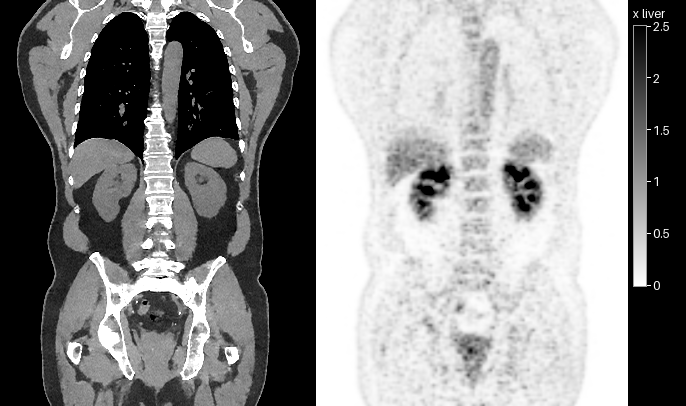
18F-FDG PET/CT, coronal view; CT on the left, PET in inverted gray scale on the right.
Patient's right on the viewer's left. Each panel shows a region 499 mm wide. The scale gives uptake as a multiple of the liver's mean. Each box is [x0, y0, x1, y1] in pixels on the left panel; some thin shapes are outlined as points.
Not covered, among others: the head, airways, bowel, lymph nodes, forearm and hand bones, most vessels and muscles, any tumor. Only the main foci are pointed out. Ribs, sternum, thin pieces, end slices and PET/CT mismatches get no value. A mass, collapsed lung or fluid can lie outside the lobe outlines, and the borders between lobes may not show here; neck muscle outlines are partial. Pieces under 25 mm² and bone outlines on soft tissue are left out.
The plane lies in the back part of the trunk.
[{"structure": "left kidney", "location": "[184, 161, 225, 216]", "uptake": "about 2.0 x liver"}, {"structure": "right kidney", "location": "[91, 162, 135, 220]", "uptake": "about 2.0 x liver"}, {"structure": "liver", "location": "[71, 137, 134, 186]", "uptake": "mean uptake on this slice 1.0 times the whole liver's mean"}, {"structure": "lower lobe of the left lung", "location": "[175, 57, 237, 156]", "uptake": "about 0.2 x liver"}, {"structure": "lower lobe of the right lung", "location": "[74, 66, 150, 159]", "uptake": "about 0.3 x liver"}, {"structure": "upper lobe of the left lung", "location": "[166, 11, 228, 70]", "uptake": "about 0.2 x liver"}, {"structure": "upper lobe of the right lung", "location": "[84, 11, 148, 81]", "uptake": "about 0.2 x liver"}, {"structure": "spleen", "location": "[191, 136, 237, 166]", "uptake": "about 0.8 x liver"}, {"structure": "aorta", "location": "[161, 40, 182, 125]", "uptake": "about 0.8 x liver"}, {"structure": "left gluteus maximus", "location": "outline 247,321 251,340 251,369 248,388 240,405 216,405 216,391 235,379 242,363 244,344 247,340", "uptake": "about 0.2 x liver"}, {"structure": "right gluteus maximus", "location": "[59, 360, 93, 405] and [61, 317, 64, 326]", "uptake": "about 0.2 x liver"}, {"structure": "left gluteus medius", "location": "[210, 265, 246, 345]", "uptake": "about 0.2 x liver"}, {"structure": "right gluteus medius", "location": "[63, 261, 98, 341]", "uptake": "about 0.2 x liver"}, {"structure": "left gluteus minimus", "location": "outline 210,314 213,320 215,321 215,324 217,325 221,338 219,338 210,324"}, {"structure": "right gluteus minimus", "location": "outline 102,294 105,297 103,315 95,327 93,334 89,335 92,321 98,313 97,304"}, {"structure": "left psoas muscle", "location": "[173, 182, 195, 254]", "uptake": "about 0.2 x liver"}, {"structure": "left iliacus muscle", "location": "[195, 266, 204, 278]"}, {"structure": "right psoas muscle", "location": "[124, 180, 143, 256]", "uptake": "about 0.2 x liver"}, {"structure": "right iliopsoas muscle", "location": "[107, 260, 121, 280]"}, {"structure": "left pelvic bone", "location": "outline 219,256 224,257 225,261 210,280 205,294 205,316 209,325 209,336 202,347 203,358 201,365 195,374 183,380 180,370 187,355 188,339 194,318 194,312 186,302 190,298 193,289 193,280 198,286 203,284 210,273 213,262", "uptake": "about 0.4 x liver"}, {"structure": "right iliac bone, acetabulum and ischium", "location": "outline 93,252 96,252 100,257 106,278 113,285 122,287 123,290 125,304 118,310 118,323 120,324 126,358 134,372 131,378 128,378 123,373 119,361 103,346 97,333 99,322 105,314 107,294 105,293 103,281 93,262 89,259 90,254", "uptake": "about 0.4 x liver"}, {"structure": "sacrum", "location": "[124, 276, 192, 301]", "uptake": "about 0.6 x liver"}, {"structure": "left femur", "location": "[225, 346, 238, 364]", "uptake": "about 0.3 x liver"}, {"structure": "right femur", "location": "[66, 341, 80, 364]", "uptake": "about 0.2 x liver"}, {"structure": "left scapula", "location": "outline 207,0 210,0 217,6 221,6 222,7 225,7 226,9 227,7 230,7 233,5 234,3 234,0 242,0 241,0 239,2 239,3 235,6 235,16 237,17 237,18 241,22 242,22 242,26 243,27 243,35 247,40 249,40 251,41 251,50 245,50 244,48 244,45 243,44 243,27 241,26 240,24 240,22 237,19 236,19 235,17 233,16 232,14 230,13 230,12 228,10 226,10 223,8 220,8 219,6 217,6 216,5 210,5 210,4 208,3 208,1"}, {"structure": "right scapula", "location": "outline 69,0 76,0 76,3 78,4 78,6 80,7 81,9 89,9 90,7 92,7 94,5 96,5 98,3 98,2 102,0 102,1 101,3 94,6 93,8 91,8 90,9 85,9 82,12 82,13 81,13 78,16 78,18 76,19 75,21 75,23 72,26 72,28 70,32 71,34 71,46 70,47 70,50 68,52 68,54 65,57 65,58 62,58 61,56 61,54 62,53 62,50 63,49 63,45 66,44 67,42 69,41 70,39 70,34 69,32 70,31 71,26 73,23 73,21 75,20 77,16 77,9 76,7 74,5 73,5 70,1 69,1"}, {"structure": "vertebrae (parts of 14 levels)", "location": "[131, 0, 150, 5] and [161, 0, 179, 5] and [146, 12, 165, 28] and [149, 29, 165, 40] and [151, 42, 164, 54] and [152, 55, 160, 58] and [147, 107, 162, 119] and [145, 121, 167, 135] and [144, 137, 169, 153] and [144, 155, 172, 171] and [144, 175, 173, 193] and [146, 195, 172, 213] and [147, 216, 171, 234] and [142, 239, 153, 248] and [157, 239, 173, 248] and [152, 246, 167, 255] and [133, 257, 181, 275]", "uptake": "about 0.7 x liver"}, {"structure": "right ribs", "location": "[135, 11, 145, 18] and [103, 14, 114, 21] and [92, 34, 96, 40] and [84, 52, 90, 60] and [80, 69, 84, 79] and [79, 85, 83, 95] and [75, 102, 79, 113] and [72, 121, 76, 134] and [69, 146, 72, 158] and [68, 176, 72, 184] and [74, 206, 78, 213]"}, {"structure": "left ribs", "location": "[167, 10, 177, 18] and [197, 12, 208, 20] and [216, 30, 223, 38] and [224, 46, 229, 55] and [229, 65, 234, 74] and [232, 82, 237, 90] and [233, 99, 237, 108] and [235, 117, 240, 129] and [239, 140, 243, 150] and [240, 171, 243, 180] and [236, 202, 242, 209]"}]
On PET there is increased uptake at [188, 165, 212, 181], [199, 195, 213, 211] and [208, 180, 221, 189], in or next to the left kidney (highest among them: peak above the display maximum of 2.5 x liver). Increased uptake in or close to the right kidney lies at [100, 184, 120, 195], [101, 200, 111, 208] and [104, 166, 132, 181]; highest among them: peak above the display maximum of 2.5 x liver.